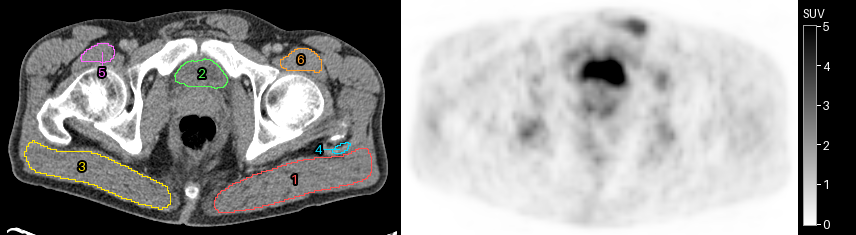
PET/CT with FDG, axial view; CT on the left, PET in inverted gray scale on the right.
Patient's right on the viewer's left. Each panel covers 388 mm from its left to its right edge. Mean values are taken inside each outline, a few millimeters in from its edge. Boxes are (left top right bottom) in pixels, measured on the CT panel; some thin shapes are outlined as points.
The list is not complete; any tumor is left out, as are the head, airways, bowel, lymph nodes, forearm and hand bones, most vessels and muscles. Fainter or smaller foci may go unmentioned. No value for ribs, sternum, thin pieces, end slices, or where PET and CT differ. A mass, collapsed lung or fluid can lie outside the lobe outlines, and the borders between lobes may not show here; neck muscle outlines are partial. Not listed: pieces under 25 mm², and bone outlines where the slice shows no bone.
Pelvis.
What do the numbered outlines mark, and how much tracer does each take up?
1: left gluteus maximus, SUVmean 0.5
2: urinary bladder, peak above SUV 5, the top of the scale
3: right gluteus maximus, SUVmean 0.5
4: left gluteus medius
5: right iliopsoas, SUVmean 0.6
6: left iliopsoas, SUVmean 0.7
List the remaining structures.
Left femoral artery: (274 43 282 52)
Right femoral artery: (120 40 127 47)
Left femoral vein: (261 45 271 55)
Right femoral vein: (129 40 137 47)
Left hip bone: outline 206,40 230,43 238,54 251,62 277,69 276,78 260,94 260,110 266,119 271,120 270,116 281,125 299,129 299,135 272,145 254,158 246,158 255,130 252,85 244,76 229,75 213,59 201,55 201,45; SUVmean 1.6
Right hip bone: outline 177,39 193,40 196,50 170,73 161,75 152,68 142,77 139,86 142,99 140,150 128,152 95,123 117,116 124,109 128,113 134,107 135,96 128,69 144,63 159,53 166,43; SUVmean 1.8
Coccyx or lowest sacrum: (186 185 197 198)
Left femur: (266 74 323 131); SUVmean 0.5
Right femur: (37 67 126 143); SUVmean 0.6